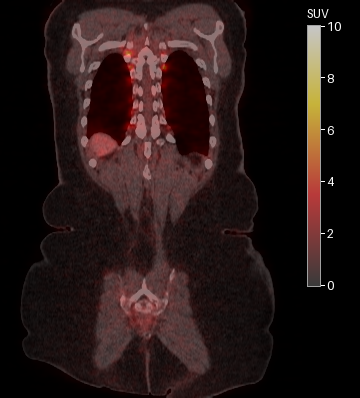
[18F]FDG PET/CT, coronal view; fused image.
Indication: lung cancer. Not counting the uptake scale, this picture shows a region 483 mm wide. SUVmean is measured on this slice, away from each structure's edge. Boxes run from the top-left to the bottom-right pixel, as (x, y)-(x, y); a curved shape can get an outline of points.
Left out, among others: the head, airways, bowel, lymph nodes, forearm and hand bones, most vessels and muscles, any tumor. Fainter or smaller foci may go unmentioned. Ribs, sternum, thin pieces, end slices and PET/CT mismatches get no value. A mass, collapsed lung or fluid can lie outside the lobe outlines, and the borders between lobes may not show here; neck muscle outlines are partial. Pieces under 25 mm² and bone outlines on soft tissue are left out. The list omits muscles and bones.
The plane lies in the back part of the trunk.
Anatomy and uptake:
- Liver: (89, 133)-(116, 157); mean SUV 2.3
- Lower lobe of the left lung: (161, 51)-(208, 153); mean SUV 0.9
- Lower lobe of the right lung: (87, 54)-(132, 142); mean SUV 0.9
A focus of increased uptake lies in the chest, right of the midline, next to a right rib and the spine, at (124, 51)-(131, 55); SUV up to 5.4 here.